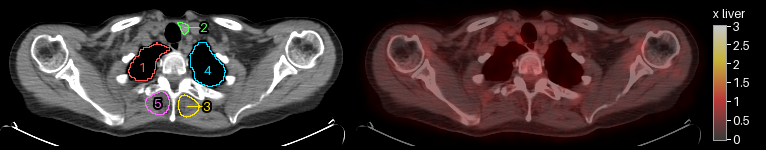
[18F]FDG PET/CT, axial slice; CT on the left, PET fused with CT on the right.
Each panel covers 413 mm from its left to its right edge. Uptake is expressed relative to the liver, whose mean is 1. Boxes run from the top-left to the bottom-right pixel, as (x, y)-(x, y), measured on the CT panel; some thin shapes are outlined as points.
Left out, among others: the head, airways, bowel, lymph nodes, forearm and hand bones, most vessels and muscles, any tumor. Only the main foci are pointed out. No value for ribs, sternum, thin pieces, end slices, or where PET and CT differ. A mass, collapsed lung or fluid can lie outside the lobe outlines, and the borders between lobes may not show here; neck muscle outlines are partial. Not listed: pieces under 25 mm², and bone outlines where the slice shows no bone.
The slice passes through the thoracic inlet.
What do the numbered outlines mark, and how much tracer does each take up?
1: right upper lobe, mean uptake 0.3 times the liver's
2: left thyroid lobe
3: left deep back muscles, mean uptake 0.4 times the liver's
4: left upper lobe, mean uptake 0.3 times the liver's
5: right deep back muscles, mean uptake 0.3 times the liver's
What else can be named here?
Right thyroid lobe: (158, 22)-(166, 30)
Left clavicle: (217, 19)-(241, 29)
Right clavicle: (111, 18)-(137, 31)
Left humerus: (285, 30)-(322, 68); mean uptake 0.2 times the liver's
Right humerus: (31, 34)-(68, 72); mean uptake 0.2 times the liver's
Left scapula: outline (282, 55) (295, 67) (296, 72) (287, 74) (260, 99) (271, 84) (273, 65) and (231, 104)-(254, 121); mean uptake 0.4 times the liver's
Right scapula: outline (68, 59) (79, 69) (80, 82) (87, 95) (106, 111) (117, 115) (119, 120) (114, 119) (110, 123) (106, 121) (64, 78) (56, 76); mean uptake 0.4 times the liver's
Vertebrae (parts of two levels): (163, 55)-(185, 73) and (146, 78)-(169, 95) and (179, 80)-(201, 99) and (169, 90)-(177, 98) and (170, 98)-(174, 120); mean uptake 0.7 times the liver's
Right ribs: (122, 54)-(134, 62) and (117, 75)-(127, 82) and (137, 88)-(145, 92)
Left ribs: (216, 54)-(227, 63) and (225, 77)-(234, 84) and outline (190, 79) (211, 88) (222, 96) (220, 98) (212, 98) (203, 95) (199, 89) (190, 83)